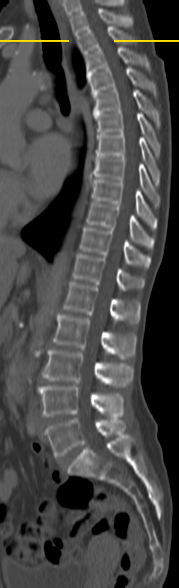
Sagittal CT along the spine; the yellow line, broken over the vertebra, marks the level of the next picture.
The line crosses the T2 vertebral body.
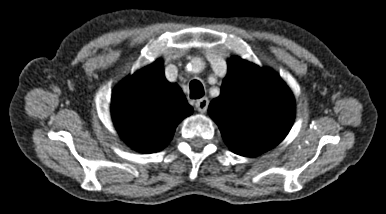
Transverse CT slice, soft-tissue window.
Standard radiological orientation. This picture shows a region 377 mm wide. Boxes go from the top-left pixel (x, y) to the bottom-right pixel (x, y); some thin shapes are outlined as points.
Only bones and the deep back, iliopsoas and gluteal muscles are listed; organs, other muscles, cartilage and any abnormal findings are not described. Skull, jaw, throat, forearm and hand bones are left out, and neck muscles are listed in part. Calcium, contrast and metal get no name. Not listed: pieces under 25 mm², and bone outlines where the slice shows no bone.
T2 at (181, 116) to (213, 139) and outline (178, 145) (190, 148) (192, 152) (202, 152) (204, 148) (216, 148) (200, 162) (196, 176) (189, 178) (192, 162) (187, 155) (178, 150). The part of T3 is at (218, 156) to (228, 164) and (165, 156) to (173, 161) and (180, 143) to (188, 147) and (206, 145) to (214, 148). Left rib 1: (242, 46) to (260, 64). Left rib 2: (280, 69) to (299, 96). The left rib 3 is at (282, 120) to (299, 145) and (225, 152) to (247, 163). Right rib 1 at (131, 48) to (153, 73). Right rib 2: (96, 88) to (115, 133). The right rib 3 is at (114, 149) to (163, 162). Sternum: (166, 27) to (225, 47). Left scapula: outline (324, 135) (339, 139) (336, 143) (323, 145) (317, 157) (298, 175) (298, 189) (286, 190) (280, 173) (272, 172) (257, 181) (254, 179) (272, 167) (283, 167) (289, 171) (302, 166) (315, 155). Right scapula at outline (58, 131) (70, 134) (75, 150) (82, 157) (128, 164) (138, 172) (137, 176) (114, 165) (103, 166) (96, 171) (100, 188) (85, 188) (84, 169) (69, 147) (63, 141) (49, 137) (50, 132). The left paraspinal muscles are at (200, 158) to (226, 179). Right paraspinal muscles at (163, 157) to (190, 177).